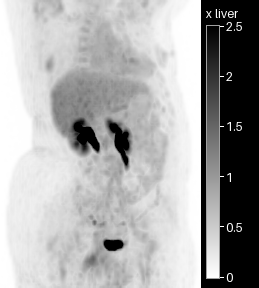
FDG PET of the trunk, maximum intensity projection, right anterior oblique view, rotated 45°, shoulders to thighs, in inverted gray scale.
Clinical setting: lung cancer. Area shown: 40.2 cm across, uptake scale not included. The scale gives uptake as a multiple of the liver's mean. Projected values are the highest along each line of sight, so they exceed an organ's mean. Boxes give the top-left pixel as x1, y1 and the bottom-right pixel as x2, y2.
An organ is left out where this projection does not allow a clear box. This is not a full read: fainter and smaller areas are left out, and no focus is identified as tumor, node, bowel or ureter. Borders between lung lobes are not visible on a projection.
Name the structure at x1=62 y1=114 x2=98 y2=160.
Right kidney, peak above 2.5 times the liver's mean, the top of the scale.
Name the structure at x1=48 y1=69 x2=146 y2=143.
Liver, projected value about 1.1 x the liver's mean.
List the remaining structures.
Heart: x1=87 y1=44 x2=154 y2=84; peak uptake 1.1 times the liver's mean
Urinary bladder: x1=97 y1=232 x2=129 y2=250; peak above 2.5 times the liver's mean, the top of the scale
Left kidney: x1=100 y1=117 x2=134 y2=160; peak above 2.5 times the liver's mean, the top of the scale